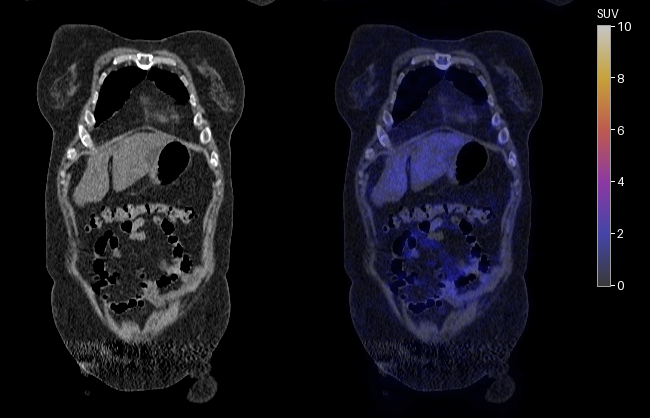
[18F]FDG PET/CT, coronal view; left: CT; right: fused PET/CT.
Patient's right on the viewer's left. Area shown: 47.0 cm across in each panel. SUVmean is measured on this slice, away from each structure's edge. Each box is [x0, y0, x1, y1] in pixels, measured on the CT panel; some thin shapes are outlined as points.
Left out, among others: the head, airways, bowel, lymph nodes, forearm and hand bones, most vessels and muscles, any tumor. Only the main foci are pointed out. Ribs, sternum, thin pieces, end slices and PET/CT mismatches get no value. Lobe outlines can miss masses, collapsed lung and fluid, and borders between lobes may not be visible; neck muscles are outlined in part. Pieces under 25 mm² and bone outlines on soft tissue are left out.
The plane lies in the front part of the trunk.
| Structure | Location | Uptake |
|---|---|---|
| liver | [73, 133, 174, 205] | SUVmean 1.5 |
| right middle lobe | [94, 84, 133, 125] | SUVmean 0.3 |
| left upper lobe | [148, 69, 188, 102] | SUVmean 0.3 |
| right upper lobe | [102, 67, 145, 87] | SUVmean 0.4 |
| stomach | [148, 141, 190, 183] | SUVmean 0.2 |
| myocardium | [173, 114, 176, 119] | - |
| right ventricle | [151, 107, 170, 123] | - |
| sternum | [135, 52, 152, 68] | - |
| right ribs | [99, 73, 105, 81] and [92, 92, 97, 102] and [85, 111, 93, 123] and [78, 126, 89, 143] and [67, 148, 73, 156] | - |
| left ribs | [190, 96, 195, 104] and [195, 114, 201, 123] and [200, 127, 209, 141] and [210, 152, 217, 164] | - |